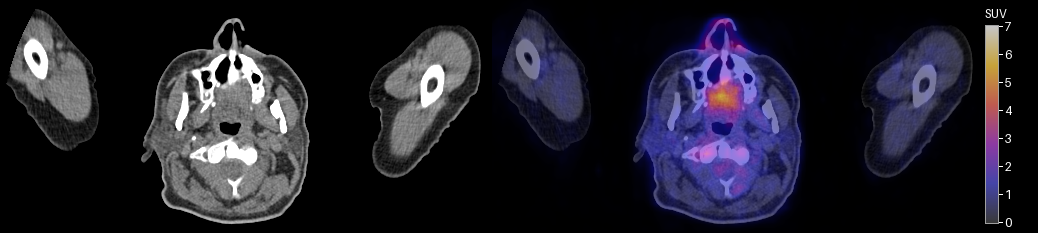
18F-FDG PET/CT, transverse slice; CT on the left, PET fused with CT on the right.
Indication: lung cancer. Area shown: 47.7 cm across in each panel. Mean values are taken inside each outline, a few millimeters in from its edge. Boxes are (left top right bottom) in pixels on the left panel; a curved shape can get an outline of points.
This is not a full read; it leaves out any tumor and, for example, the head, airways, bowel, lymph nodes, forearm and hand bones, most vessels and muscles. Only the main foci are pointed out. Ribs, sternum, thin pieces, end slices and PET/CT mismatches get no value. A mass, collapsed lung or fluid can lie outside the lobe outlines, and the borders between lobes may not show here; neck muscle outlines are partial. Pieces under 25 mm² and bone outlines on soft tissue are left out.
Level of the upper cervical spine.
Left humerus, (421 64 443 107), SUVmean about 0.5. Right humerus, (24 38 47 79), SUVmean about 0.4. Cervical vertebrae (parts of two levels) at (191 142 228 162) and (228 145 247 161) and (248 148 256 161) and (231 180 237 196).
Focal uptake at the level of the upper neck, over 4 cm in front of the spine, near the midline, at (213 76 249 118): peak SUV 5.5 in this picture. Focal uptake at the level of the upper neck, over 4 cm in front of the spine, at (209 38 219 49): peak SUV 3.2 in this picture. Focal uptake at the level of the upper neck, over 4 cm in front of the spine, at (237 41 252 50): peak SUV 3.2 in this picture. A focus of increased uptake lies at the level of the upper neck, over 4 cm in front of the spine, near the midline, at (222 19 236 25); peak SUV 3.0 in this picture.